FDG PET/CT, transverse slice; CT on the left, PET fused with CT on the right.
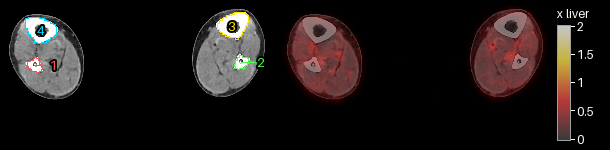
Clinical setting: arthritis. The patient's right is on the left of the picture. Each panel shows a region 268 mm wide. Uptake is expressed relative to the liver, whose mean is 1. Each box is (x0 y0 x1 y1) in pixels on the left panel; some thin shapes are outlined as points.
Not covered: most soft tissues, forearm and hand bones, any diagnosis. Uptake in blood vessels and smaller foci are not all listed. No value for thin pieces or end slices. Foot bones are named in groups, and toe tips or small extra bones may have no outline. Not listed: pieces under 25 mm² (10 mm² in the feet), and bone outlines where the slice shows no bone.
Lower legs.
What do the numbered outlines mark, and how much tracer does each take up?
1: right fibula
2: left fibula
3: left tibia, about 0.1 x liver
4: right tibia, about 0.1 x liver